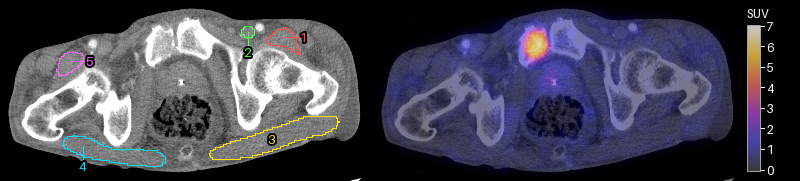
FDG PET/CT, transverse slice; CT on the left, PET fused with CT on the right.
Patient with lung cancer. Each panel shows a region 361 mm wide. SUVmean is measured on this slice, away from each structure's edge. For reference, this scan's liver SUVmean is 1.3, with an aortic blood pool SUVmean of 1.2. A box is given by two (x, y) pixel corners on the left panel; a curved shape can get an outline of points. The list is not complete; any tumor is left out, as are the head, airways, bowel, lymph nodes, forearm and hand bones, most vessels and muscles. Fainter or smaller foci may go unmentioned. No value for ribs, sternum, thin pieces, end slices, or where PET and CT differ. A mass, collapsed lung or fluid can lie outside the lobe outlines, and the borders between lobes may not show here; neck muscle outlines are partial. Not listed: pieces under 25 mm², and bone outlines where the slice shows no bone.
The slice passes through the pelvis.
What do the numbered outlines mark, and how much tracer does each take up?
1: left iliopsoas, SUVmean 0.6
2: left femoral vein
3: left gluteus maximus, SUVmean 0.5
4: right gluteus maximus, SUVmean 0.5
5: right iliopsoas, SUVmean 0.6
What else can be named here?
Left femoral artery: (255, 23)-(263, 31)
Right femoral artery: (89, 39)-(95, 48)
Right femoral vein: (100, 41)-(109, 51)
Left acetabulum and ischium: (227, 47)-(271, 129); SUVmean 0.7
Left pubic bone: (176, 18)-(215, 58); SUVmean 1.1
Right ischium: (98, 95)-(131, 146); SUVmean 0.6
Right pubic bone: (144, 26)-(174, 66); no mean, as the focus overlaps it
Left femur: (246, 48)-(338, 115); SUVmean 0.4
Right femur: (21, 67)-(109, 141); SUVmean 0.4
There is a focus of increased uptake over the right pubic bone (peak SUV 6.4 in this picture), at (153, 32)-(173, 57).